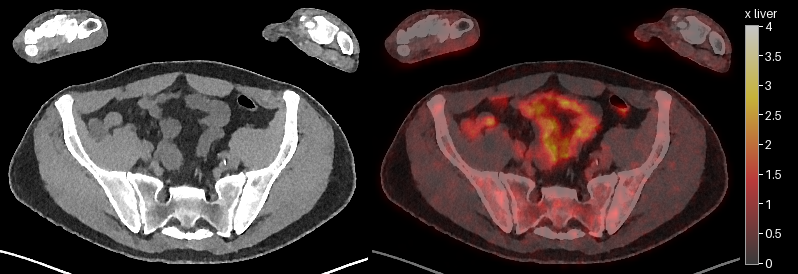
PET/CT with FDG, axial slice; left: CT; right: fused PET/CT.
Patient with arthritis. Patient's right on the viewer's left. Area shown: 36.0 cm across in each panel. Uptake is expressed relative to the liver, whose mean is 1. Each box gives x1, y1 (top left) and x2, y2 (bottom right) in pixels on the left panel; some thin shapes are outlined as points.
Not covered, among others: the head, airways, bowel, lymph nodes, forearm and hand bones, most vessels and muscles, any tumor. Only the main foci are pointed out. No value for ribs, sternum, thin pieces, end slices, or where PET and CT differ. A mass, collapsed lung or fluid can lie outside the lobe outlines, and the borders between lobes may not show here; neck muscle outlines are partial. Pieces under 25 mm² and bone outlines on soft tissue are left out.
Pelvic level.
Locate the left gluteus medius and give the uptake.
Outline 313,116 325,122 331,138 325,174 317,183 265,211 265,204 276,184 306,155; mean uptake 0.3 times the liver's.
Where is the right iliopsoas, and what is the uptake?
At x1=78 y1=122 x2=140 y2=168; mean uptake 0.3 times the liver's.
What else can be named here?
Left gluteus maximus: outline 316,189 318,195 314,203 286,225 252,245 233,246 265,218; mean uptake 0.3 times the liver's
Right iliac artery: x1=142 y1=141 x2=151 y2=149
Right deep back muscles: x1=152 y1=233 x2=183 y2=248; mean uptake 0.3 times the liver's
Sacrum: x1=128 y1=174 x2=244 y2=240; mean uptake 0.8 times the liver's
Left iliac artery: x1=222 y1=150 x2=231 y2=157
Right gluteus maximus: outline 50,187 72,196 129,230 141,239 143,248 116,240 68,211 53,198 48,191; mean uptake 0.3 times the liver's
Left deep back muscles: x1=201 y1=239 x2=220 y2=249
Left ilium: outline 286,91 299,95 295,153 273,181 255,219 237,234 234,217 246,174 272,163 282,146 288,111 283,97; mean uptake 0.7 times the liver's
Right gluteus minimus: outline 53,113 58,116 61,138 66,148 83,171 65,161 56,152 50,129; mean uptake 0.4 times the liver's
Right gluteus medius: outline 39,130 46,133 52,148 65,164 97,185 106,196 109,209 99,208 78,195 53,188 42,178 35,149; mean uptake 0.3 times the liver's
Left iliopsoas: x1=230 y1=105 x2=286 y2=168; mean uptake 0.4 times the liver's
Left iliac vein: x1=224 y1=153 x2=238 y2=168
Right iliac vein: x1=141 y1=149 x2=151 y2=160
Right ilium: outline 65,94 72,98 73,125 87,156 107,171 129,174 127,180 138,204 138,231 131,231 120,220 105,190 68,150 61,114 54,105 54,101; mean uptake 0.8 times the liver's
Left gluteus minimus: x1=286 y1=104 x2=311 y2=169; mean uptake 0.4 times the liver's
Further areas of uptake in the abdomen or pelvis: x1=172 y1=120 x2=184 y2=161, x1=204 y1=122 x2=220 y2=136, x1=162 y1=105 x2=171 y2=113, x1=189 y1=100 x2=197 y2=105, x1=189 y1=152 x2=196 y2=156 and x1=192 y1=140 x2=195 y2=147; brightest of these: peak uptake 2.7 times the liver's mean.